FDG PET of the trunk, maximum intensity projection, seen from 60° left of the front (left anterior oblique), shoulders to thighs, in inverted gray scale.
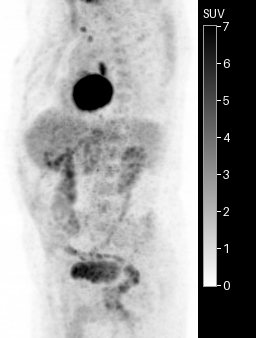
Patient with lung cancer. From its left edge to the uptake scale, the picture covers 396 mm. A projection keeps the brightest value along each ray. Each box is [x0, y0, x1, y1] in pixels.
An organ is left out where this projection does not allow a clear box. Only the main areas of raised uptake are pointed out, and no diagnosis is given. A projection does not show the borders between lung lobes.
From top to bottom:
- Heart: [52, 67, 115, 119]; peak above SUV 7, the top of the scale
- Liver: [21, 109, 96, 183]; projected value about SUV 2.7
- Right kidney: [69, 124, 110, 185]; peak SUV 6.0 in this picture
- Left kidney: [111, 140, 151, 197]; peak SUV 4.9 in this picture
- Urinary bladder: [68, 257, 121, 284]; peak above SUV 7, the top of the scale
A focus of increased uptake lies in the chest, near the midline, at [97, 61, 109, 77]; peak above SUV 7, the top of the scale. Focal uptake in the lower neck, left of the midline, at [84, 0, 104, 6]: peak SUV 6.6 in this picture. A focus of increased uptake lies in the chest, near the midline, at [79, 26, 87, 32]; peak SUV 4.9 in this picture. There is a focus of increased uptake in the chest, right of the midline (peak SUV 4.4 in this picture), at [75, 70, 88, 76]. Focal uptake in the chest, right of the midline, at [86, 36, 94, 42]: peak SUV 4.0 in this picture. There is a focus of increased uptake at the level of the lower neck or upper chest, 16 cm right of the midline (peak SUV 3.7 in this picture), at [70, 11, 77, 26].
Further increased uptake at [125, 266, 139, 284], [66, 191, 75, 201] and [118, 284, 128, 293] (highest among them: peak SUV 5.5 in this picture) lies outside the named organs, though on this projection it may overlap them. There is also increased uptake at [44, 147, 75, 173] on this projection (peak SUV 6.0 in this picture).